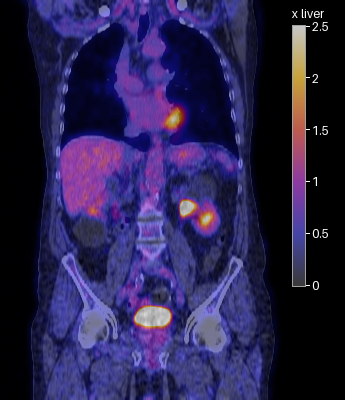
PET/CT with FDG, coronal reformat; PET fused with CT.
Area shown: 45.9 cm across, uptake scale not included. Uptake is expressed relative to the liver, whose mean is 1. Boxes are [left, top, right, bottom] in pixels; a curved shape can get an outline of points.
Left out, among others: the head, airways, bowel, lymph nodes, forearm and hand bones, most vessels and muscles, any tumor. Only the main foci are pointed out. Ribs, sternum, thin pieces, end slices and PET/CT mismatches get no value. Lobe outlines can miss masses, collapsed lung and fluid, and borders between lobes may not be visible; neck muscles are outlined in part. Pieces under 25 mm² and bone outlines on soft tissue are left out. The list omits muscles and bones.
The plane lies in the middle of the trunk.
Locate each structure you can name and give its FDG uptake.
| Structure | Location | Uptake |
|---|---|---|
| left adrenal | [171, 169, 174, 174] | - |
| right adrenal | [128, 166, 131, 171] | - |
| bladder | [140, 309, 170, 330] | peak above the display maximum of 2.5 x liver |
| left kidney | [191, 191, 220, 233] | about 1.2 x liver |
| right kidney | [85, 178, 118, 224] | about 1.3 x liver |
| liver | [61, 137, 121, 218] and [135, 153, 140, 158] | here 1.0 times the whole liver's mean |
| lower lobe of the left lung | [176, 91, 237, 155] | about 0.2 x liver |
| lower lobe of the right lung | [61, 103, 125, 146] and [124, 134, 148, 149] | about 0.2 x liver |
| middle lobe of the right lung | [65, 78, 121, 115] | about 0.2 x liver |
| upper lobe of the left lung | [162, 19, 227, 102] | about 0.2 x liver |
| upper lobe of the right lung | [69, 25, 123, 80] | about 0.2 x liver |
| spleen | [216, 150, 233, 171] | - |
| stomach with its contents | [168, 144, 205, 165] | about 0.9 x liver |
| heart muscle | [171, 119, 175, 127] | up to 2.5 x liver |
| left atrium | [128, 97, 167, 127] | about 0.8 x liver |
| right atrium | [128, 122, 137, 130] | - |
| aorta | [146, 144, 163, 190] and [142, 41, 164, 55] | about 0.8 x liver |
| left iliac artery | [163, 266, 166, 271] | - |
| right iliac artery | [127, 275, 142, 290] | - |
| left iliac vein | [146, 262, 169, 277] and [176, 287, 183, 305] | - |
| right iliac vein | [130, 259, 140, 280] and [116, 291, 124, 305] | - |
| IVC | [119, 144, 134, 165] and [124, 125, 140, 136] | - |
| portal or splenic vein | [185, 172, 193, 174] | - |
| pulmonary artery | [126, 78, 142, 93] and [148, 66, 163, 80] | about 0.7 x liver |
On PET there is increased uptake at [179, 200, 194, 215] and [201, 216, 210, 224], in or next to the left kidney (highest among them: peak above the display maximum of 2.5 x liver).